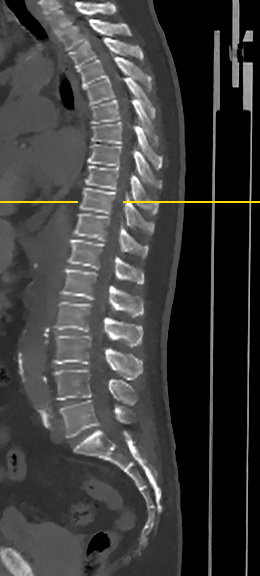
Sagittal CT along the spine; the yellow line, broken over the vertebra, marks the level of the next picture.
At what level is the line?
The line runs through the body of T10.
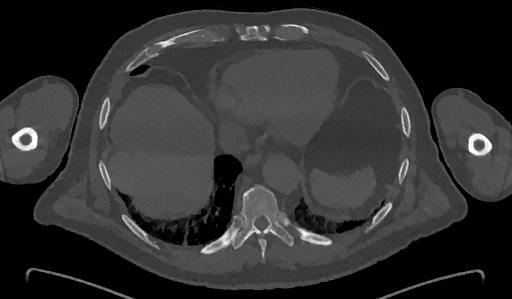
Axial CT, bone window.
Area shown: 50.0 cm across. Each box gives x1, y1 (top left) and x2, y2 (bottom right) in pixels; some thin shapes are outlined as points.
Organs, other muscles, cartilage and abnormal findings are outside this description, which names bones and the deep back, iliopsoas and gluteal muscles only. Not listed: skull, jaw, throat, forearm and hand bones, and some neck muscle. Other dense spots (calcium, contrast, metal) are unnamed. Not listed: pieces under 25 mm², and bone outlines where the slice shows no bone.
The part of T9 is at x1=259 y1=239 x2=266 y2=263. The T10 vertebra is at x1=232 y1=185 x2=292 y2=249. Left 6th rib: x1=363 y1=51 x2=388 y2=81. The left 7th rib is at x1=401 y1=108 x2=410 y2=136. The left 8th rib is at x1=398 y1=159 x2=408 y2=184. Left 9th rib: x1=365 y1=202 x2=391 y2=232. Left 10th rib: outline 280,214 294,230 300,228 328,237 332,239 331,245 311,243 294,235 283,225. Right 6th rib at x1=126 y1=48 x2=153 y2=72. Right 7th rib: x1=100 y1=99 x2=110 y2=129. The right 8th rib is at x1=100 y1=160 x2=110 y2=190. The right 9th rib is at x1=121 y1=214 x2=159 y2=249. Right 10th rib at outline 236,216 240,216 243,223 227,246 210,253 196,253 226,233. Sternum at x1=238 y1=26 x2=266 y2=40. Left humerus at x1=468 y1=133 x2=492 y2=157. The right humerus is at x1=10 y1=127 x2=37 y2=152. The left deep back muscles are at x1=268 y1=239 x2=325 y2=264. Right deep back muscles at x1=203 y1=240 x2=259 y2=269.